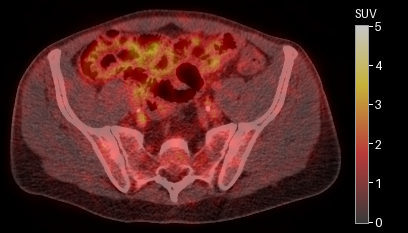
PET/CT with FDG, axial slice; PET fused with CT.
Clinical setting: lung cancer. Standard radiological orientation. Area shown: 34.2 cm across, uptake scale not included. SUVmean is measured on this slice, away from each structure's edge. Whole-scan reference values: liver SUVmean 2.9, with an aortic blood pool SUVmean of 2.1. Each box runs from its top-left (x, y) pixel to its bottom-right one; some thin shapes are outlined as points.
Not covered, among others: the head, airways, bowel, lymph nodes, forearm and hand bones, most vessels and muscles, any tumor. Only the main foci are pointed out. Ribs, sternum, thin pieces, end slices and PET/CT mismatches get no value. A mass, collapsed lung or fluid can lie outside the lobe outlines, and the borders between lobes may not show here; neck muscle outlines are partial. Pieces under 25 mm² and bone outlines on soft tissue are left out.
The slice passes through the pelvis.
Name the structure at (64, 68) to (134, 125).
Right iliopsoas, SUVmean 0.9.
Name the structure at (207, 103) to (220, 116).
Left iliac vein.
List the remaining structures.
Left ilium: outline (284, 46) (291, 46) (297, 54) (292, 62) (283, 104) (274, 118) (258, 132) (235, 181) (228, 188) (221, 188) (219, 174) (236, 131) (235, 125) (237, 128) (239, 123) (252, 122) (275, 98) (286, 65); SUVmean 1.2
Left deep back muscles: (182, 185) to (208, 202); SUVmean 0.7
Left gluteus minimus: outline (296, 62) (301, 66) (297, 99) (288, 116) (274, 127) (269, 127) (286, 101) (290, 74); SUVmean 0.8
Right iliac vein: (130, 99) to (138, 111)
Right deep back muscles: (139, 185) to (168, 202); SUVmean 0.8
Right gluteus medius: (22, 79) to (100, 170); SUVmean 0.5
Right gluteus minimus: outline (44, 68) (49, 72) (55, 104) (72, 128) (64, 127) (48, 113) (41, 81) (41, 71); SUVmean 0.8
Left iliac artery: (212, 82) to (218, 88)
Left gluteus maximus: (235, 157) to (303, 193); SUVmean 0.7
Sacrum: (113, 125) to (234, 201); SUVmean 1.5
Right ilium: outline (53, 49) (60, 49) (58, 65) (64, 91) (75, 113) (95, 128) (114, 128) (111, 133) (128, 174) (128, 190) (119, 190) (113, 184) (90, 140) (65, 118) (59, 108) (47, 58); SUVmean 1.3
Left gluteus medius: (247, 75) to (317, 167); SUVmean 0.5
Left iliopsoas: (215, 54) to (283, 119); SUVmean 0.8
Right gluteus maximus: outline (42, 160) (87, 172) (108, 183) (115, 196) (99, 195) (75, 182) (50, 175) (41, 167); SUVmean 0.7